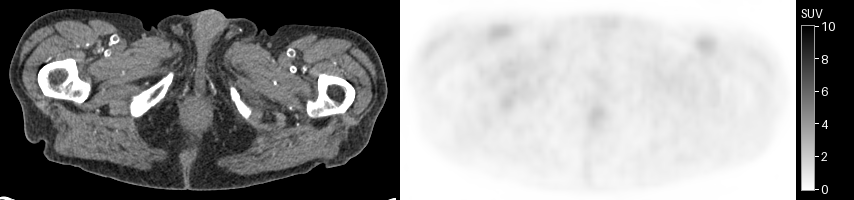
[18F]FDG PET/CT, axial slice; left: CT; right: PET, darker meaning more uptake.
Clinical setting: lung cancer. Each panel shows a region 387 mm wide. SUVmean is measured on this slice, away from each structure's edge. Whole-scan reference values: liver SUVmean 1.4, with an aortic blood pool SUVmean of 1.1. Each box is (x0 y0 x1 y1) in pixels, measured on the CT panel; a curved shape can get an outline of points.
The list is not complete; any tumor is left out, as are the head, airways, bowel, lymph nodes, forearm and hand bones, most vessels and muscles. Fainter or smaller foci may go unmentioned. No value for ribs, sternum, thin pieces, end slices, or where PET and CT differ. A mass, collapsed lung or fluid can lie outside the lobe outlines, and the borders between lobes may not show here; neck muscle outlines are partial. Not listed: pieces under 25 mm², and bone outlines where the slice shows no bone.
The slice passes through the pelvis.
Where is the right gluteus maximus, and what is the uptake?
At (49 109 160 166); SUVmean 0.8.
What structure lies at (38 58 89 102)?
Right femur, SUVmean 0.7.
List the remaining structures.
Left femur: (307 74 354 116); SUVmean 0.7
Right inferior pubic (ischiopubic) ramus and ischium: outline 170,72 173,77 165,94 142,114 134,116 130,112 134,98 159,83; SUVmean 0.9
Left ischium: (230 87 249 117)
Left gluteus maximus: (221 126 340 173); SUVmean 0.7